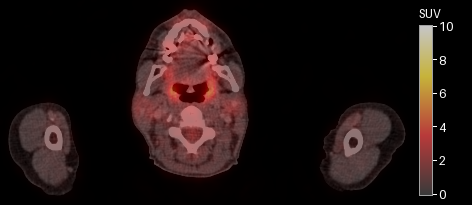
[18F]FDG PET/CT, axial slice; PET fused with CT.
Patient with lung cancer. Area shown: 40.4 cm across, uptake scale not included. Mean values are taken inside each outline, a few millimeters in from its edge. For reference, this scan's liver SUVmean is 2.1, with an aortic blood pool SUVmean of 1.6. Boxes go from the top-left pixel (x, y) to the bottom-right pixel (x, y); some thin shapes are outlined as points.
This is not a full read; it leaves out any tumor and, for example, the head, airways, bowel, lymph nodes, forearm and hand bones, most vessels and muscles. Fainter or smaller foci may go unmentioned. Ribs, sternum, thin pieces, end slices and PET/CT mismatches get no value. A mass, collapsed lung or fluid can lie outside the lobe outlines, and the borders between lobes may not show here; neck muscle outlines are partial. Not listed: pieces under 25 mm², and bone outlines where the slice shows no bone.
Level of the upper cervical spine.
On this slice:
- Left humerus: (343, 129) to (362, 156); SUVmean 0.7
- Right humerus: (45, 125) to (62, 150); SUVmean 1.0
- Cervical vertebrae (parts of two levels): (181, 105) to (200, 123) and outline (201, 119) (204, 119) (204, 127) (211, 128) (214, 135) (203, 141) (196, 148) (196, 152) (189, 152) (179, 138) (169, 134) (172, 127) (179, 128) (180, 135) (189, 144) (194, 144) (200, 140) (205, 128) (197, 124) (181, 126) (181, 122) (193, 124)
There is a focus of increased uptake at the level of the upper neck, left of the midline, in front of the spine (peak SUV 4.9 in this picture), at (202, 72) to (215, 102). Focal uptake at the level of the upper neck, right of the midline, in front of the spine, at (165, 70) to (179, 101): peak SUV 4.7 in this picture.